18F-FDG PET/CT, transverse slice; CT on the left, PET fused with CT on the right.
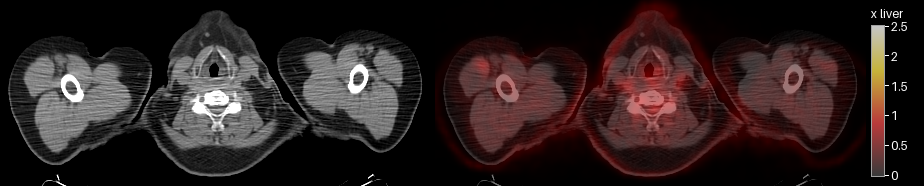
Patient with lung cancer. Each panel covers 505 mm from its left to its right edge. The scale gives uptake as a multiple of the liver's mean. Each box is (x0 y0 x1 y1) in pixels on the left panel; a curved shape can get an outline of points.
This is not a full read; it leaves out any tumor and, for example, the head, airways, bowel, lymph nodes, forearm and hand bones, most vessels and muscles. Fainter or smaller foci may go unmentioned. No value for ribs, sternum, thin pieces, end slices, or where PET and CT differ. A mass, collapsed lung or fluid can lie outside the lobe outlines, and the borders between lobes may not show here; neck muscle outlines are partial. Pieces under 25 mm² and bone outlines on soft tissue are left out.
The slice passes through the middle of the neck.
The left humerus is at (349 63 368 92), mean uptake 0.3 times the liver's. The right humerus is at (61 73 82 100), mean uptake 0.4 times the liver's. Cervical vertebra: (204 91 227 104) and (232 93 236 99) and outline 197,95 199,95 197,104 214,115 221,114 230,105 239,105 240,108 236,112 228,112 223,116 221,130 218,126 213,130 212,119 204,112 199,113 193,110 195,102 192,100.